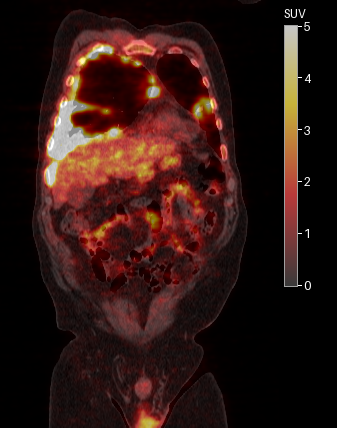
18F-FDG PET/CT, coronal reformat; fused image.
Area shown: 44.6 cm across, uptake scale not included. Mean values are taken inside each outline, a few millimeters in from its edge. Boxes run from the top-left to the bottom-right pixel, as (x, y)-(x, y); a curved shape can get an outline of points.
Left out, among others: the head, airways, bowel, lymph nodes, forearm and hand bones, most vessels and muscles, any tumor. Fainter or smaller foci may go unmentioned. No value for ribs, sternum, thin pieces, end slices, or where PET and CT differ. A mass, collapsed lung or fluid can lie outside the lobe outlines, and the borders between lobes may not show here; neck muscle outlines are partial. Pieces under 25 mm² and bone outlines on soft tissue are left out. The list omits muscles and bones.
The plane lies in the front part of the trunk.
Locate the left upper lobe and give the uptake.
At (158, 54)-(207, 110) and (199, 115)-(219, 153); SUVmean about 0.4, well below the liver.
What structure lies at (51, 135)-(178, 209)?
Liver, SUVmean about 2.2 away from the focus.
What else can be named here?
Right ventricle: (152, 109)-(194, 140); SUVmean about 1.1, below the liver
Gallbladder: (67, 180)-(94, 205); SUVmean about 1.2, below the liver
Stomach: (160, 150)-(180, 168) and (137, 169)-(153, 181); SUVmean about 2.6, above the liver
Portal and splenic vein: (109, 171)-(113, 172)
An area of increased uptake lies in the chest, right of the midline, next to the liver, covering (47, 77)-(102, 159); peak over SUV 5, where the scale ends. There is a focus of increased uptake at the edge of the liver (peak over SUV 5, where the scale ends), at (46, 161)-(56, 185). A focus of increased uptake lies in the chest, left of the midline, at (146, 86)-(159, 97); peak over SUV 5, where the scale ends. Focal uptake in the chest, right of the midline, at (79, 45)-(113, 65): peak over SUV 5, where the scale ends. Focal uptake in the chest, right of the midline, next to the liver, at (108, 128)-(118, 136): peak over SUV 5, where the scale ends. A focus of increased uptake lies in the chest, left of the midline, next to the left upper lobe and a left rib, at (193, 98)-(211, 117); peak over SUV 5, where the scale ends.